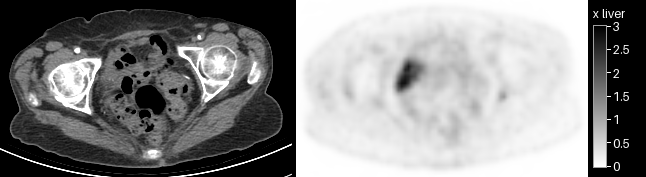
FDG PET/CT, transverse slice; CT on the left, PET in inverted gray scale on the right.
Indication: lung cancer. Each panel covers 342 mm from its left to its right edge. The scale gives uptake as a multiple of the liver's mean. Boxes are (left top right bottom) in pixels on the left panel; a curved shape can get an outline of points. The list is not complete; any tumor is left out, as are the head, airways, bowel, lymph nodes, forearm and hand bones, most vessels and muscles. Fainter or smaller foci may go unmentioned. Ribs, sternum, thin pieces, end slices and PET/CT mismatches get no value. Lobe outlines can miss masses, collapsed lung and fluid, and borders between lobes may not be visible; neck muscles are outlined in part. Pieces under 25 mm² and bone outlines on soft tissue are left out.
Pelvic level.
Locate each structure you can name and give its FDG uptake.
Anatomy and uptake:
Urinary bladder: (102 75 108 82)
Left femoral artery: (197 32 204 39)
Right external iliac or femoral artery: (74 47 79 53)
Left femoral vein: (191 36 197 42)
Right external iliac or femoral vein: (80 50 86 56)
Left gluteus maximus: outline 250,89 254,89 253,96 229,126 189,148 175,149 178,138 208,110; mean uptake 0.2 times the liver's
Right gluteus maximus: outline 34,110 64,115 119,137 131,146 133,153 122,154 72,137 39,121; mean uptake 0.3 times the liver's
Right gluteus medius: (17 70 32 98)
Right gluteus minimus: outline 35,66 38,70 39,85 52,98 52,102 44,99 32,88 32,74
Left iliopsoas: (203 32 225 45)
Right iliopsoas: (53 48 74 59)
Left hip bone around the acetabulum: outline 178,47 202,48 203,70 213,78 226,80 227,84 207,101 202,101 202,83 191,64 180,55; mean uptake 0.5 times the liver's
Right hip bone around the acetabulum: (57 59 100 113); mean uptake 0.5 times the liver's
Coccyx or lowest sacrum: (148 150 159 158)
Left femur: (201 45 238 81) and (249 63 259 82); mean uptake 0.2 times the liver's
Right femur: (49 62 84 98) and (30 94 37 103); mean uptake 0.2 times the liver's
Increased uptake in or close to the urinary bladder lies at (102 62 119 88); peak uptake 2.8 times the liver's mean.